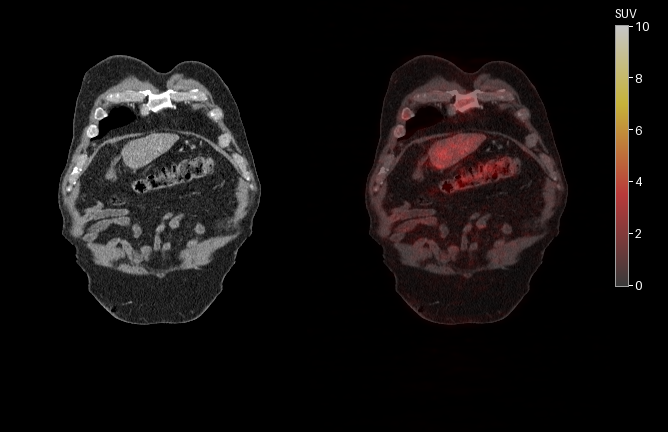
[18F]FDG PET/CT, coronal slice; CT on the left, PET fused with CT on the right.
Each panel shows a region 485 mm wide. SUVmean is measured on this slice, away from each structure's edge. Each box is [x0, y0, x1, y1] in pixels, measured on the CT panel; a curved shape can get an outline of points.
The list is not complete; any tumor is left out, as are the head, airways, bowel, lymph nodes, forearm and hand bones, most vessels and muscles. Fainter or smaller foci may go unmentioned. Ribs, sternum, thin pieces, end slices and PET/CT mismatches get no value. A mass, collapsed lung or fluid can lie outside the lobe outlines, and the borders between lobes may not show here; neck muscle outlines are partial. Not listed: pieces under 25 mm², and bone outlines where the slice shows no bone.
The plane lies in the front part of the trunk.
[{"structure": "liver", "location": "[104, 133, 178, 179]", "uptake": "SUVmean 2.2"}, {"structure": "right middle lobe", "location": "[94, 107, 133, 137]", "uptake": "SUVmean 0.2"}, {"structure": "sternum", "location": "[148, 89, 170, 110]"}, {"structure": "right ribs", "location": "[94, 107, 106, 117] and [87, 124, 95, 136]"}, {"structure": "left rib", "location": "[217, 110, 219, 118]"}]